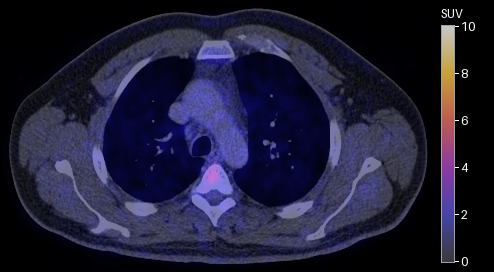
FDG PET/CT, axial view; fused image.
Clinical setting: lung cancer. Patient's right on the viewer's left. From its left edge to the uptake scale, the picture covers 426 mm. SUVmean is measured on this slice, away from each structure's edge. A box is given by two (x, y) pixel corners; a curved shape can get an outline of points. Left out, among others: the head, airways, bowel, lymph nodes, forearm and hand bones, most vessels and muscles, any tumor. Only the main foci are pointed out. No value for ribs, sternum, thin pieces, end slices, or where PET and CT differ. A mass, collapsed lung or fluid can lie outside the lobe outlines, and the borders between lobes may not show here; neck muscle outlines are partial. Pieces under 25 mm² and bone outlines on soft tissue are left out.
Chest.
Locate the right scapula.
Outline (60, 161) (67, 161) (70, 165) (76, 188) (88, 205) (106, 220) (126, 228) (128, 235) (112, 227) (92, 231) (99, 219) (76, 192) (73, 180) (57, 170) (56, 163).
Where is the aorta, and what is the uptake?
At (184, 82)-(248, 167); mean SUV 1.7.
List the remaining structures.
Right paraspinal muscles: (170, 208)-(209, 236); mean SUV 0.9
Left ribs: (272, 46)-(289, 59) and (329, 123)-(339, 165) and (278, 202)-(311, 218)
Upper lobe of the left lung: (234, 54)-(329, 188); mean SUV 0.8
Sternum: (197, 41)-(233, 59)
Vertebra: (198, 165)-(231, 193) and (193, 199)-(234, 224); mean SUV 2.6
Right ribs: (115, 60)-(148, 98) and (93, 149)-(106, 182) and (127, 203)-(157, 215)
Upper lobe of the right lung: (104, 59)-(202, 201); mean SUV 0.9
Lower lobe of the left lung: (235, 176)-(308, 204); mean SUV 0.7
Left paraspinal muscles: (220, 209)-(257, 235); mean SUV 0.9
Left scapula: outline (368, 158) (374, 158) (379, 165) (358, 179) (347, 202) (325, 224) (324, 234) (308, 239) (307, 236) (316, 231) (349, 195) (353, 181)